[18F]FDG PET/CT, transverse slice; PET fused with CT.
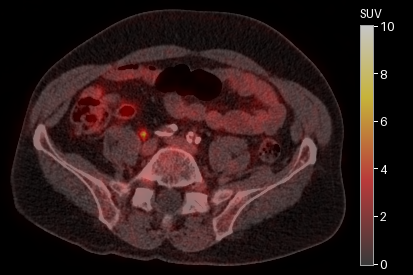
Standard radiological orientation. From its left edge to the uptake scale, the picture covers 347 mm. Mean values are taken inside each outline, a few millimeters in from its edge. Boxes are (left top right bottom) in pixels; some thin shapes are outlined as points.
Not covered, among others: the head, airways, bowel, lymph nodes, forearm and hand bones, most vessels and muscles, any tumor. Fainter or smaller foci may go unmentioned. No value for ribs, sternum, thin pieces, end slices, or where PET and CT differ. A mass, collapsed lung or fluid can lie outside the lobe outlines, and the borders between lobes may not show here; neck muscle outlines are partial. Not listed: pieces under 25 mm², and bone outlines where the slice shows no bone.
The slice passes through the pelvis.
| Structure | Location | Uptake |
|---|---|---|
| left common iliac artery | (186 131 200 142) | - |
| right common iliac artery | (155 123 175 135) | - |
| left iliac vein | (167 136 198 155) | - |
| right common iliac vein | (141 139 155 155) | - |
| left deep back muscles | (173 216 209 249) | SUVmean 0.8 |
| right deep back muscles | (119 207 160 246) | SUVmean 0.7 |
| left gluteus medius | outline 306,168 309,168 308,184 294,203 255,226 248,229 238,227 239,216 250,205 282,187 | SUVmean 0.5 |
| right gluteus medius | outline 39,153 57,163 86,188 94,200 94,212 79,206 45,178 36,161 | SUVmean 0.5 |
| left psoas | (209 137 246 173) | SUVmean 0.9 |
| left iliacus | outline 295,151 288,169 277,178 258,186 236,186 238,180 246,179 262,168 282,168 | SUVmean 0.8 |
| right psoas | (105 128 138 164) | SUVmean 0.8 |
| right iliacus | outline 59,151 84,157 97,167 100,175 75,166 67,161 | SUVmean 0.6 |
| left ilium | outline 306,136 311,137 315,145 314,162 252,199 235,217 231,233 216,239 213,219 226,209 238,191 266,187 285,176 295,164 | SUVmean 1.3 |
| right ilium | outline 41,122 55,151 73,167 104,183 112,203 120,211 112,229 99,219 98,205 89,188 48,153 36,149 33,134 | SUVmean 1.3 |
| sacrum | (109 180 129 195) and (212 188 232 204) and (193 193 208 203) and (135 188 148 195) | - |
| vertebra | (136 148 200 187) and (135 197 151 210) and (182 199 201 212) | SUVmean 1.6 |